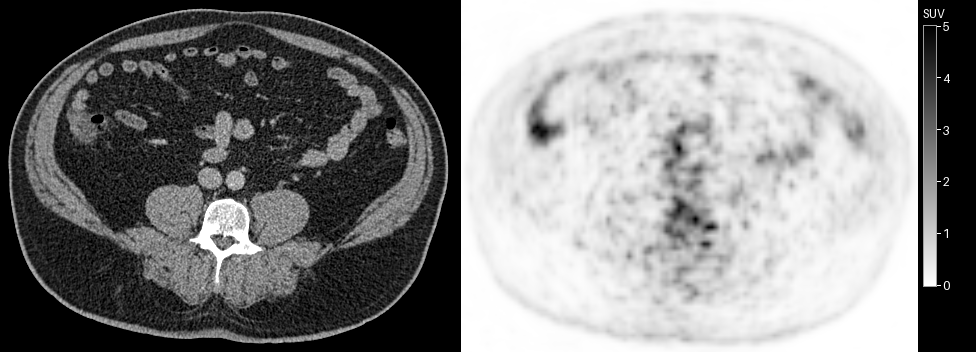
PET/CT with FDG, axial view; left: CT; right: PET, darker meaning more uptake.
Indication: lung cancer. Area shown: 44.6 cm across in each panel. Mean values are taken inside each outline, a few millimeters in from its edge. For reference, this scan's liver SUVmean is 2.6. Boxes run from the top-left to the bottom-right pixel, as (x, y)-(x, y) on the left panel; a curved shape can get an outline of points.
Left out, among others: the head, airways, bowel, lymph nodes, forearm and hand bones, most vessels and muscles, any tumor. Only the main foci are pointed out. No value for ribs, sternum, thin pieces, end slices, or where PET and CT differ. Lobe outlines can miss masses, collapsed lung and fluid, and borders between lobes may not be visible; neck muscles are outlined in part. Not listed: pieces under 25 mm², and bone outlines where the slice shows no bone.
Abdominal level.
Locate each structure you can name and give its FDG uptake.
Structures:
- Aorta: (225, 170)-(244, 189); mean SUV 2.2, below the liver
- IVC: (198, 167)-(221, 188); mean SUV 2.1, below the liver
- Left paraspinal muscles: (224, 253)-(294, 305); mean SUV 0.9
- Right paraspinal muscles: (145, 246)-(214, 300); mean SUV 0.8
- Left psoas muscle: (251, 190)-(306, 242); mean SUV 0.8
- Right psoas muscle: (148, 186)-(201, 232); mean SUV 0.8
- Vertebra: outline (219, 199) (232, 199) (246, 209) (247, 238) (260, 249) (225, 255) (216, 282) (218, 258) (209, 248) (202, 248) (200, 242) (191, 239) (201, 234) (208, 206); mean SUV 2.9
Further areas of uptake in the abdomen or pelvis: (71, 124)-(86, 137); peak above the display maximum of SUV 5.